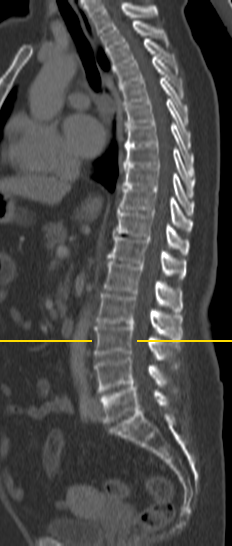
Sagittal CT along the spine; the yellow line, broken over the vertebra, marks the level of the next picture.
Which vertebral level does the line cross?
The line crosses the L3 vertebral body.
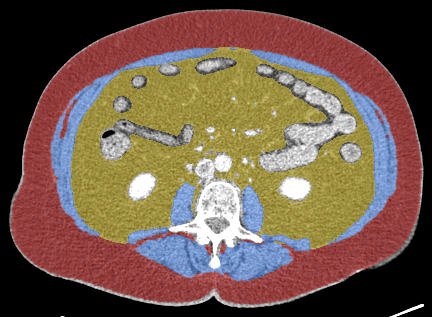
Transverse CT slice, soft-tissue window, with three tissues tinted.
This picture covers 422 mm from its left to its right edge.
Tissue areas on this L3 slice:
Yellow: visceral fat, 318 cm²
Blue: skeletal muscle, 130 cm²
Red: subcutaneous fat, 347 cm²